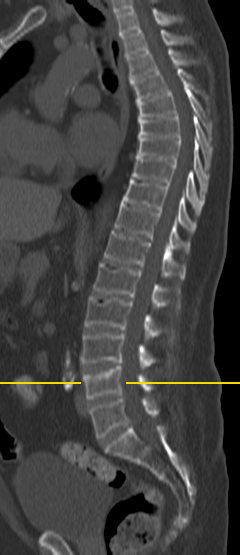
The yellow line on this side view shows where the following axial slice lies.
The slice is at L4.
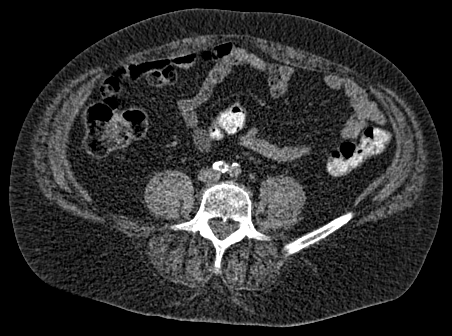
Axial CT, soft-tissue window.
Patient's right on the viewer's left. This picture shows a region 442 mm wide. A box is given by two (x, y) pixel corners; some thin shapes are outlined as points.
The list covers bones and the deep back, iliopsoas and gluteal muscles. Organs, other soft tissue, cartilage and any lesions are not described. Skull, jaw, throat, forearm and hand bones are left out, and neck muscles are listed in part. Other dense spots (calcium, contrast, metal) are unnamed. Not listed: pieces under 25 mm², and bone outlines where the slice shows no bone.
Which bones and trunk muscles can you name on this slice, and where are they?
Structures:
- L4 vertebra: outline (217, 185) (237, 186) (248, 195) (251, 224) (255, 231) (267, 237) (257, 239) (244, 234) (239, 241) (223, 249) (217, 268) (217, 249) (211, 239) (199, 230) (174, 228) (193, 220) (200, 210) (203, 195)
- Left ilium: outline (348, 212) (353, 216) (324, 237) (290, 254) (283, 250) (289, 243)
- Left deep back muscles: (224, 245)-(282, 290)
- Right deep back muscles: (149, 235)-(211, 284)
- Left psoas: (260, 177)-(302, 227)
- Right psoas: (147, 172)-(194, 216)